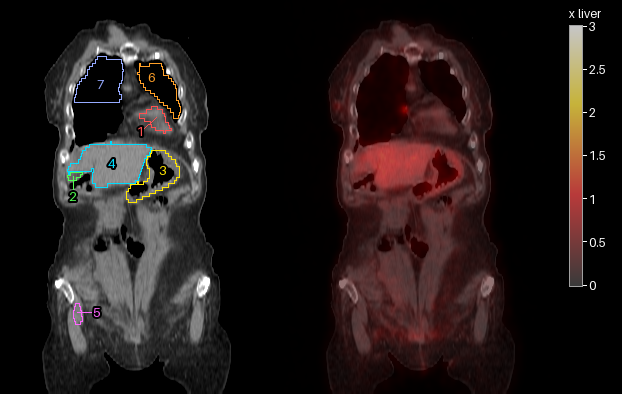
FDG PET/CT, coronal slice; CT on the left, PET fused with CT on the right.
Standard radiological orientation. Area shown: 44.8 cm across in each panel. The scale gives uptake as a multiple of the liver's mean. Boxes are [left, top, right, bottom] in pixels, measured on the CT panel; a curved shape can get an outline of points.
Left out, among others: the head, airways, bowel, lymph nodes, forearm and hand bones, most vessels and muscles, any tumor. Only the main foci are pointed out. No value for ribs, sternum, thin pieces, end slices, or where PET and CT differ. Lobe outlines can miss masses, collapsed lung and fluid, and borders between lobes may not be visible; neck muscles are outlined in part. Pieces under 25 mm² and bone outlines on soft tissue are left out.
The plane lies in the front part of the trunk.
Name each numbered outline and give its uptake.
1: right ventricle
2: gallbladder
3: stomach, mean uptake 0.6 times the liver's
4: liver, here 0.9 times the whole liver's mean
5: right iliopsoas
6: left upper lobe, mean uptake 0.1 times the liver's
7: right upper lobe, mean uptake 0.2 times the liver's
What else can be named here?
Right middle lobe: [73, 103, 121, 146]; mean uptake 0.2 times the liver's
Left iliopsoas: [194, 303, 196, 312]
Left ilium: [196, 278, 209, 296]
Right ilium: [56, 278, 73, 302]; mean uptake 0.3 times the liver's
Sternum: [120, 41, 138, 62]
Right ribs: [81, 69, 85, 74] and [70, 84, 74, 93] and [67, 106, 73, 115] and [66, 125, 74, 137] and [60, 150, 66, 158]
Left ribs: [168, 69, 171, 74] and [178, 88, 182, 96] and [178, 113, 185, 121] and [187, 134, 192, 143]